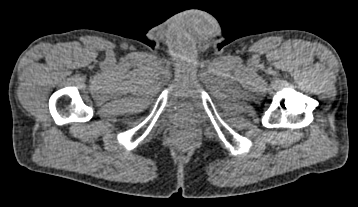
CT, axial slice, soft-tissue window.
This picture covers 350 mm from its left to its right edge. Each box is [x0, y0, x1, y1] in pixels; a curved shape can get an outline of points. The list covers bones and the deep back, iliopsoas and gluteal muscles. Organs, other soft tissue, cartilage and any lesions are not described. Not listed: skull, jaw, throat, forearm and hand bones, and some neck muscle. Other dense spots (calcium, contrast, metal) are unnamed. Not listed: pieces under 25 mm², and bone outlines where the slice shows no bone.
Pelvic level.
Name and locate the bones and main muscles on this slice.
Left inferior pubic (ischiopubic) ramus and ischium: outline 200,90 207,93 219,118 250,141 247,152 235,155 226,147 203,106. Right inferior pubic (ischiopubic) ramus and ischium at outline 165,90 167,98 153,126 136,146 126,149 117,136 141,124. Left femur: [263, 87, 317, 128]. The right femur is at [49, 86, 92, 124]. Left gluteus maximus: [209, 133, 333, 184]. Right gluteus maximus: [38, 131, 154, 181].